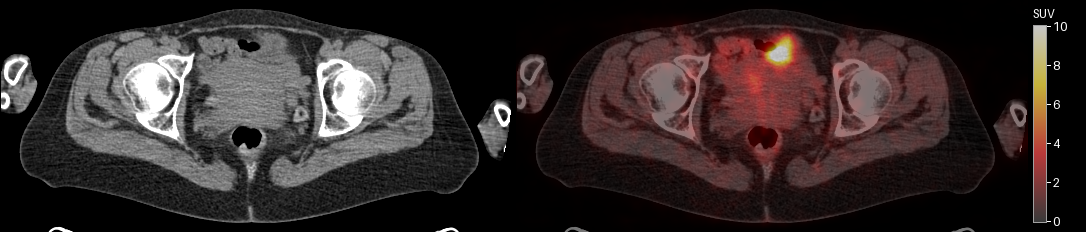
FDG PET/CT, axial slice; left: CT; right: fused PET/CT.
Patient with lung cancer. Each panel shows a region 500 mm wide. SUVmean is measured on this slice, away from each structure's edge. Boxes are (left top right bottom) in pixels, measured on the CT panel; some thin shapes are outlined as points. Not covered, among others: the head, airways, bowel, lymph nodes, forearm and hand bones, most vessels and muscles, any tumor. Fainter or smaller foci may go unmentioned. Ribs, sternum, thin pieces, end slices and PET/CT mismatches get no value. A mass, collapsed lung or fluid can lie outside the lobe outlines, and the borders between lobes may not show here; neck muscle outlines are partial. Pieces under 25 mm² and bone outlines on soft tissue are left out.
Pelvic level.
[{"structure": "urinary bladder", "location": "(252 34 296 82)", "uptake": "peak above SUV 10, the top of the scale"}, {"structure": "right external iliac or femoral artery", "location": "(160 37 168 44)"}, {"structure": "left external iliac or femoral vein", "location": "(320 43 333 56)"}, {"structure": "right external iliac or femoral vein", "location": "(169 38 180 50)"}, {"structure": "left gluteus maximus", "location": "outline 421,123 427,123 427,134 411,147 360,157 300,184 280,185 275,179 274,168 278,161 297,165 315,152 343,141", "uptake": "SUVmean 0.7"}, {"structure": "right gluteus maximus", "location": "outline 75,125 150,138 190,155 204,165 227,169 231,175 230,185 227,188 208,187 142,157 86,147 74,136", "uptake": "SUVmean 0.7"}, {"structure": "left gluteus medius", "location": "(388 72 427 127)", "uptake": "SUVmean 0.8"}, {"structure": "right gluteus medius", "location": "(72 69 102 125)", "uptake": "SUVmean 0.8"}, {"structure": "left gluteus minimus", "location": "(374 66 405 119)", "uptake": "SUVmean 1.0"}, {"structure": "right gluteus minimus", "location": "(92 85 123 116)", "uptake": "SUVmean 1.0"}, {"structure": "left iliopsoas", "location": "(337 41 377 62)", "uptake": "SUVmean 0.9"}, {"structure": "right iliopsoas", "location": "(126 38 160 56)", "uptake": "SUVmean 1.0"}, {"structure": "left ilium and acetabulum", "location": "(317 58 364 136)", "uptake": "SUVmean 1.0"}, {"structure": "right hip bone around the acetabulum", "location": "(137 54 193 139)", "uptake": "SUVmean 1.1"}, {"structure": "left femur", "location": "(331 69 375 115)", "uptake": "SUVmean 0.5"}, {"structure": "right femur", "location": "(123 62 172 113)", "uptake": "SUVmean 0.6"}]
On PET there is increased uptake at (248 36 278 68), in or next to the urinary bladder (peak above SUV 10, the top of the scale).
Further areas of uptake in the abdomen or pelvis: (235 76 240 82); peak SUV 4.2 in this picture.